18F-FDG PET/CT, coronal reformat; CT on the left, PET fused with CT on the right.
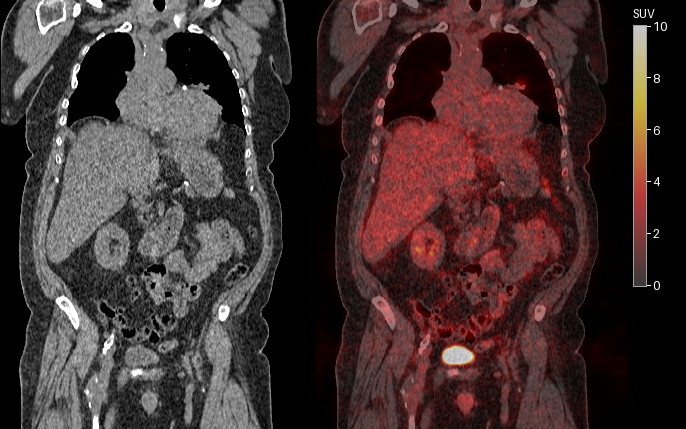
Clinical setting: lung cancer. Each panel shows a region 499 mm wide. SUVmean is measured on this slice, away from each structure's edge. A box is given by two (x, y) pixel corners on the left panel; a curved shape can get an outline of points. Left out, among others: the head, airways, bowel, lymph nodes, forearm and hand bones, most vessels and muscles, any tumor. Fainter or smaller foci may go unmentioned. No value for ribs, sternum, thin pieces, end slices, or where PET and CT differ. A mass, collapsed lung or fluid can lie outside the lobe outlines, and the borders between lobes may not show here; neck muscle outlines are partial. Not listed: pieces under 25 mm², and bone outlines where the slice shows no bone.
The plane lies in the middle of the trunk.
Urinary bladder (126, 347)-(157, 364): peak above SUV 10, the top of the scale. Right kidney (94, 223)-(128, 269): SUVmean 2.7. Liver (46, 122)-(199, 263): SUVmean 2.6. Left lower lobe at (227, 120)-(243, 128). Right lower lobe, (71, 99)-(118, 123) and (68, 118)-(69, 123), SUVmean 0.4. The right middle lobe is at outline (116, 86) (123, 87) (114, 97) (114, 102) (108, 100) (107, 98) (96, 98) (95, 100) (84, 102) (83, 104) (80, 104) (73, 109) (71, 112) (72, 117) (70, 118) (70, 123) (68, 125) (70, 123) (70, 118) (68, 117) (68, 105) (69, 99) (73, 94) (75, 94) (76, 92) (77, 94) (85, 94) (86, 96) (88, 96) (89, 94) (93, 94) (94, 92) (98, 92) (99, 90) (107, 90) (108, 88) (115, 88), SUVmean 0.6. The left upper lobe is at (166, 34)-(242, 121), SUVmean 0.5. Right upper lobe, (75, 34)-(133, 95), SUVmean 0.5. The pancreas is at (136, 200)-(152, 228) and (183, 185)-(196, 198), SUVmean 1.1. Stomach, (178, 152)-(222, 198), SUVmean 1.4; within 1 cm of its outline or inside it: peak SUV 4.3 in this picture. Left thyroid lobe at (159, 0)-(176, 20). Right thyroid lobe at (144, 0)-(158, 20). Myocardium, outline (177, 90) (199, 90) (217, 101) (219, 107) (218, 121) (213, 132) (203, 138) (173, 138) (169, 136) (158, 111) (168, 112) (168, 115) (178, 127) (190, 133) (203, 131) (211, 125) (213, 119) (213, 107) (203, 96) (183, 96) (174, 104) (169, 104) (167, 97) (171, 92) (176, 92), SUVmean 2.0. Right atrium (115, 86)-(151, 130): SUVmean 2.0. Left ventricle (158, 96)-(213, 132): SUVmean 1.9. Right ventricle at (151, 109)-(167, 134). Aorta (136, 49)-(165, 104): SUVmean 1.8. Right external iliac or femoral artery: (101, 335)-(112, 357). Right femoral artery: (90, 375)-(96, 383). The left femoral vein is at (185, 362)-(189, 370). Right external iliac or femoral vein, (99, 345)-(114, 385), SUVmean 1.9. The portal and splenic vein is at (171, 187)-(181, 194) and (143, 189)-(149, 194) and (122, 185)-(130, 188). Pulmonary artery, (158, 69)-(175, 89), SUVmean 1.4. Right gluteus minimus: (62, 317)-(68, 331). Left iliopsoas (204, 315)-(225, 357): SUVmean 1.1. Right iliopsoas, (75, 311)-(97, 376), SUVmean 1.2. Left ilium, (218, 305)-(228, 319), SUVmean 1.8. Right ilium, (56, 296)-(78, 329), SUVmean 2.0. Right pubic bone near the pubic tubercle at (132, 369)-(140, 376). The left clavicle is at (204, 0)-(220, 6) and (174, 15)-(180, 27). The right clavicle is at (86, 0)-(101, 6). Right humerus (36, 0)-(65, 35): SUVmean 1.4. Right scapula at (73, 2)-(79, 16). Right ribs at (115, 22)-(130, 31) and (97, 34)-(104, 40) and (82, 47)-(88, 53) and (73, 64)-(79, 76) and (72, 77)-(76, 87) and (63, 99)-(67, 108) and (60, 116)-(64, 125) and (56, 137)-(60, 145) and (56, 155)-(60, 164). The left ribs are at (188, 24)-(201, 33) and (210, 37)-(217, 42) and (223, 52)-(228, 61) and (232, 69)-(237, 78) and (239, 88)-(243, 96) and (242, 107)-(246, 115) and (244, 126)-(249, 134) and (246, 150)-(249, 156) and (246, 169)-(250, 175).
On PET there is increased uptake at (97, 245)-(107, 254), (112, 249)-(117, 256) and (116, 240)-(120, 246), in or next to the right kidney (highest among them: peak SUV 5.6 in this picture).